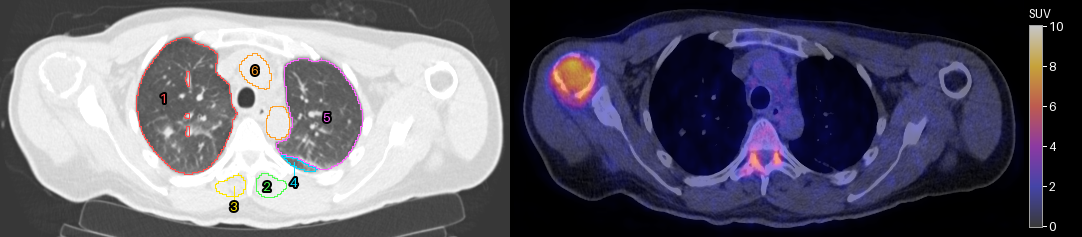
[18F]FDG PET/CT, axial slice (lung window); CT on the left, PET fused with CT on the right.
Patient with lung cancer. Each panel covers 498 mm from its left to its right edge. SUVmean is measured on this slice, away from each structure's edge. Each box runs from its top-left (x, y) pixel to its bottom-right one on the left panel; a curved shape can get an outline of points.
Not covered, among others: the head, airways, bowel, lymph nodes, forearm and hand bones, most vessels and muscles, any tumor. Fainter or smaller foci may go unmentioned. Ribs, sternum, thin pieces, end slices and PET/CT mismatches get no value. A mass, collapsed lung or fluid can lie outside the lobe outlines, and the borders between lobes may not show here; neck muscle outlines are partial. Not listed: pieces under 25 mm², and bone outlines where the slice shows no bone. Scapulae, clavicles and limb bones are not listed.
Chest.
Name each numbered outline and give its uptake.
1: right upper lobe, SUVmean 0.6
2: left deep back muscles, SUVmean 1.0
3: right deep back muscles, SUVmean 1.1
4: left lower lobe
5: left upper lobe, SUVmean 0.7
6: aorta, SUVmean 1.9
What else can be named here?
Sternum: (218, 28) to (288, 53)
Vertebrae (parts of two levels): (230, 118) to (268, 149) and outline (238, 153) (250, 169) (263, 153) (263, 157) (275, 164) (285, 176) (275, 176) (263, 168) (254, 172) (247, 171) (239, 165) (237, 172) (225, 179) (218, 179) (216, 175) (234, 163) and (247, 172) to (254, 193); SUVmean 3.1 outside the foci
Right ribs: (195, 32) to (201, 39) and (142, 38) to (164, 68) and (130, 110) to (137, 131) and outline (229, 148) (231, 157) (212, 179) (192, 185) (176, 185) (172, 182) (176, 177) (194, 177) (205, 172) (219, 162) and (144, 150) to (157, 166)
Left ribs: (302, 44) to (318, 59) and (343, 66) to (357, 86) and (363, 118) to (371, 134) and (266, 146) to (298, 173) and (349, 149) to (363, 165) and (316, 172) to (342, 183)
There is a focus of increased uptake at the level of the chest, 18 cm right of the midline (peak SUV 8.3 in this picture), at (34, 53) to (84, 108). Focal uptake at the edge of the spine, at (229, 147) to (251, 176): peak SUV 6.4 in this picture. There is a focus of increased uptake at the edge of the spine (peak SUV 6.3 in this picture), at (256, 147) to (269, 165). At the edge of a vertebra, degenerative change or muscle can take up FDG; infection, inflammation or a tumor can look the same.